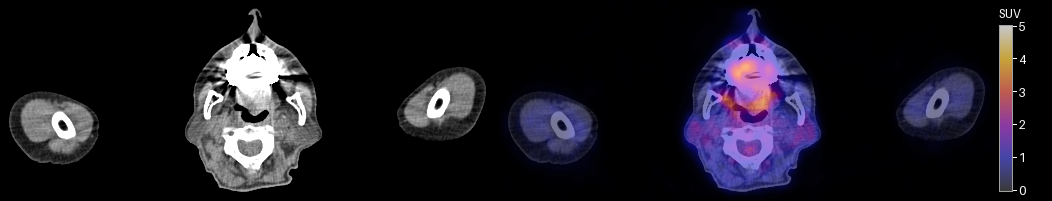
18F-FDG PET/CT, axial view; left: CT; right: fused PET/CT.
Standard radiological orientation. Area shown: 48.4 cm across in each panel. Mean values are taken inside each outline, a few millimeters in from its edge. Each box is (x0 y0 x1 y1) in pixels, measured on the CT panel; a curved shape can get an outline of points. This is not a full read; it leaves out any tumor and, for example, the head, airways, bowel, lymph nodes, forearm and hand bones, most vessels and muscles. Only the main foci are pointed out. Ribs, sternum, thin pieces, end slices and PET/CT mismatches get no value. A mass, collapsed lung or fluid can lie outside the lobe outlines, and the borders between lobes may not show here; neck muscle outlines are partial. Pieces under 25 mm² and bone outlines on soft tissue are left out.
Level of the upper cervical spine.
On this slice:
- Left humerus: (427 88 449 118); SUVmean 0.4
- Right humerus: (52 111 75 139); SUVmean 0.4
- Cervical vertebra: (222 126 273 169); SUVmean 1.4
A focus of increased uptake lies at the level of the upper neck, left of the midline, in front of the spine, at (244 88 276 111); peak SUV 3.5 in this picture. There is a focus of increased uptake at the level of the upper neck, over 4 cm in front of the spine, near the midline (peak SUV 3.4 in this picture), at (233 61 256 80). A focus of increased uptake lies at the level of the upper neck, right of the midline, in front of the spine, at (222 95 237 111); peak SUV 3.2 in this picture.